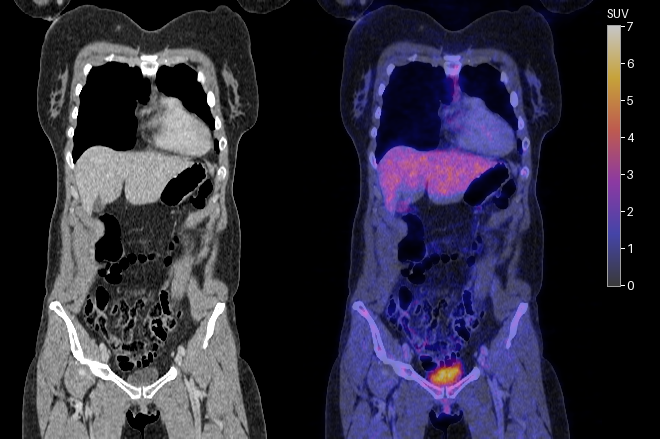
FDG PET/CT, coronal slice; left: CT; right: fused PET/CT.
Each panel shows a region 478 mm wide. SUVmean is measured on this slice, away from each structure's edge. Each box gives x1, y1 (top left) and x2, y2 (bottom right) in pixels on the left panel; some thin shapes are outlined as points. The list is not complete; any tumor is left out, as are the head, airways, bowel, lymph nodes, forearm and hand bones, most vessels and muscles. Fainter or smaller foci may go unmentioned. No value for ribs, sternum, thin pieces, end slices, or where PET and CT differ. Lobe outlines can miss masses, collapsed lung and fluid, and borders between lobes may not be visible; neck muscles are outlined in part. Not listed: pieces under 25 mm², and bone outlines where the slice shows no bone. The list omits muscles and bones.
The plane lies in the front part of the trunk.
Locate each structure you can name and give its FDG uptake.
Anatomy and uptake:
- Urinary bladder: x1=128 y1=368 x2=157 y2=384; peak SUV 6.5 in this picture
- Gallbladder: x1=93 y1=199 x2=103 y2=211
- Liver: x1=76 y1=146 x2=192 y2=211; SUVmean about 2.7
- Right lower lobe: x1=73 y1=128 x2=108 y2=160; SUVmean about 0.6
- Right middle lobe: x1=77 y1=96 x2=136 y2=149; SUVmean about 0.5
- Left upper lobe: x1=156 y1=66 x2=214 y2=127 and x1=215 y1=143 x2=216 y2=147; SUVmean about 0.4
- Right upper lobe: x1=80 y1=62 x2=148 y2=102; SUVmean about 0.4
- Stomach: x1=158 y1=163 x2=206 y2=205; SUVmean about 0.4
- Myocardium: x1=192 y1=122 x2=210 y2=147
- Right ventricle: x1=156 y1=99 x2=205 y2=155; SUVmean about 1.4
- Left external iliac or femoral artery: x1=178 y1=345 x2=185 y2=355
- Right external iliac artery: x1=99 y1=343 x2=105 y2=350
- Left external iliac or femoral vein: x1=174 y1=353 x2=181 y2=367
- Right external iliac or femoral vein: x1=101 y1=349 x2=108 y2=361